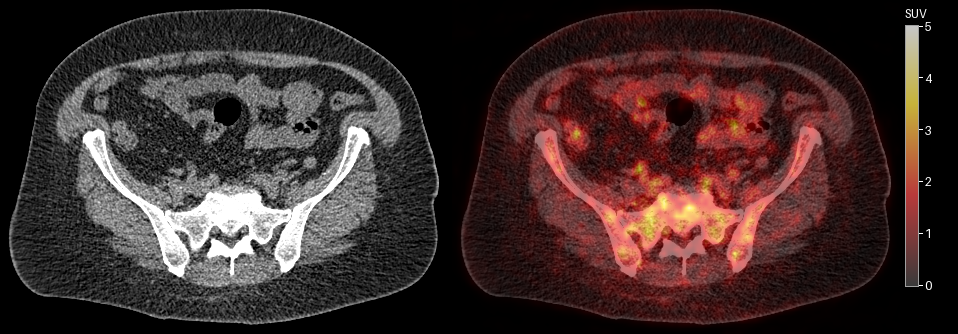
[18F]FDG PET/CT, axial slice; CT on the left, PET fused with CT on the right.
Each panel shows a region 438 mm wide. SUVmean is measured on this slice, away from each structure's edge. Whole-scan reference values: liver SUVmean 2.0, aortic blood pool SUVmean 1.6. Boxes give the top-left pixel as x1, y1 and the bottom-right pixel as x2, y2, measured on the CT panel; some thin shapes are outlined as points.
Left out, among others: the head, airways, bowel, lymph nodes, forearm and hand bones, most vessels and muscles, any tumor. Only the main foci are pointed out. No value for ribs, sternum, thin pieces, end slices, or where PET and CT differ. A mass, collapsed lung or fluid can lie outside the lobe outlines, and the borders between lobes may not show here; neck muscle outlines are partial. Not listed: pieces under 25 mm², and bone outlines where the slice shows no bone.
The slice passes through the pelvis.
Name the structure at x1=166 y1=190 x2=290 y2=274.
Sacrum, SUVmean 2.5.
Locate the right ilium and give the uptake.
Outline 95,129 103,132 108,160 120,182 162,210 168,225 184,244 188,253 184,274 174,274 166,265 149,216 115,188 95,162 91,150 83,142 83,136; SUVmean 1.9.
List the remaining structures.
Right iliopsoas: outline 115,161 149,186 159,186 166,178 179,179 184,184 184,192 167,205 157,205 123,182 115,169; SUVmean 1.0
Right deep back muscles: x1=189 y1=256 x2=227 y2=285; SUVmean 1.0
Left gluteus maximus: x1=322 y1=243 x2=350 y2=257
Left ilium: outline 349,126 361,127 367,133 368,145 362,144 347,175 308,212 300,235 299,257 290,269 281,271 274,254 281,232 291,220 294,207 321,192 337,174 345,154; SUVmean 2.0
Right iliac artery: x1=186 y1=170 x2=196 y2=187
Left gluteus medius: x1=305 y1=150 x2=374 y2=248; SUVmean 0.8
Right iliac vein: x1=191 y1=181 x2=207 y2=196
Left iliac vein: x1=250 y1=174 x2=278 y2=197; SUVmean 1.6, below the liver
Left deep back muscles: x1=237 y1=253 x2=274 y2=283; SUVmean 0.9
Left iliopsoas: outline 342,138 344,152 336,174 322,188 292,202 283,188 283,178 291,176 297,183 304,184 316,176 328,165; SUVmean 1.1
Right gluteus maximus: outline 106,240 119,241 131,247 144,258 156,261 159,268 151,269 141,265 130,255 109,246
Left iliac artery: x1=303 y1=157 x2=314 y2=167
Right gluteus medius: x1=77 y1=163 x2=157 y2=252; SUVmean 0.7